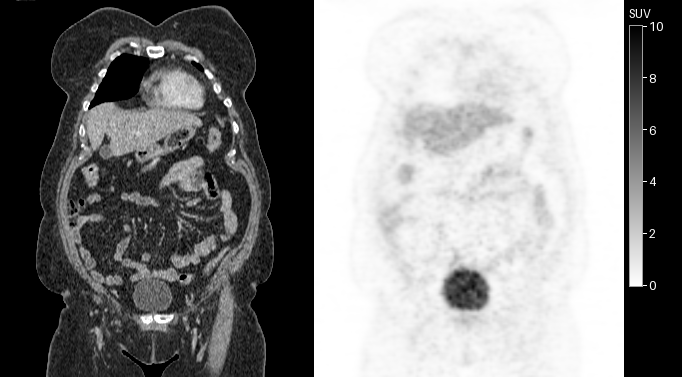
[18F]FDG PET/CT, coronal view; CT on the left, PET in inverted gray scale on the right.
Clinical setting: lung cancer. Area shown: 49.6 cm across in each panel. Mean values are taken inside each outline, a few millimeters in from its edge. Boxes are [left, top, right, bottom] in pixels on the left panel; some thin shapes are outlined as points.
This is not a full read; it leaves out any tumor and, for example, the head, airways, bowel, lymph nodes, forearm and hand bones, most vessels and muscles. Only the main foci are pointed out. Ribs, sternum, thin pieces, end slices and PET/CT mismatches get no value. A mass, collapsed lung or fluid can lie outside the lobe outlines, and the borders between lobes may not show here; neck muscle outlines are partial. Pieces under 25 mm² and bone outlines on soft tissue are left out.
The plane lies in the front part of the trunk.
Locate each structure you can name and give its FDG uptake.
| Structure | Location | Uptake |
|---|---|---|
| urinary bladder | [133, 279, 170, 310] | peak SUV 9.4 in this picture |
| gallbladder | [99, 146, 110, 157] | SUVmean 1.1, below the liver |
| liver | [85, 103, 201, 155] | SUVmean 2.7 |
| right middle lobe | [90, 69, 142, 106] | SUVmean 0.3, well below the liver |
| left upper lobe | [192, 62, 201, 68] | - |
| right upper lobe | [109, 54, 145, 68] | - |
| stomach | outline 181,126 194,126 194,134 176,149 163,155 148,158 144,162 139,162 134,157 134,152 151,144 160,144 162,146 168,133 | SUVmean 0.9, well below the liver |
| right ventricle | [150, 68, 202, 110] | SUVmean 1.3, below the liver |
| left pubic bone near the pubic tubercle | [155, 313, 172, 323] | SUVmean 2.0 |
| right pubic bone near the pubic tubercle | [140, 315, 151, 323] | - |
| sternum | [146, 47, 163, 57] | - |
| right ribs | [110, 53, 119, 59] and [99, 69, 105, 76] and [92, 84, 97, 91] and [83, 101, 89, 110] and [79, 124, 84, 134] | - |
| left ribs | [188, 56, 197, 61] and [205, 71, 211, 78] and [214, 84, 219, 93] and [224, 99, 230, 106] and [233, 122, 237, 132] and [232, 150, 234, 153] | - |
On PET there is increased uptake at [128, 268, 174, 310], in or next to the urinary bladder (peak SUV 9.4 in this picture).